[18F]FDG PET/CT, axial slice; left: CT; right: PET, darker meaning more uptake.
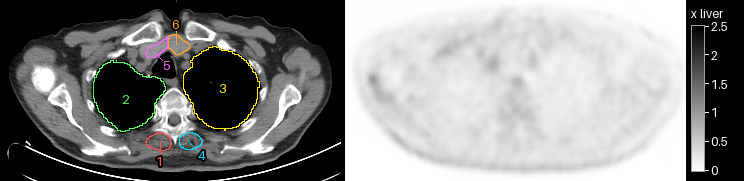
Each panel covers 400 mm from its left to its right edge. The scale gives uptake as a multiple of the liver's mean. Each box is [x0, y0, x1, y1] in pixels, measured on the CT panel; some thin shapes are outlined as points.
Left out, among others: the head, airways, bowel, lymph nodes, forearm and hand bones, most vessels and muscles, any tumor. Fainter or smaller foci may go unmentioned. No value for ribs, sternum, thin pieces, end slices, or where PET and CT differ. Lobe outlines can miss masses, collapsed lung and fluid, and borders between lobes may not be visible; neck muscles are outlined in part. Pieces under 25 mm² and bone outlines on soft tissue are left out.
Chest.
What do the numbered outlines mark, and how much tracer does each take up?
1: right deep back muscles, mean uptake 0.4 times the liver's
2: right upper lobe, mean uptake 0.2 times the liver's
3: left upper lobe, mean uptake 0.2 times the liver's
4: left deep back muscles, mean uptake 0.3 times the liver's
5: right thyroid lobe
6: left thyroid lobe, mean uptake 0.3 times the liver's
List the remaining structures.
Left clavicle: [186, 22, 216, 40]; mean uptake 0.4 times the liver's
Right clavicle: [122, 23, 159, 44]; mean uptake 0.4 times the liver's
Right humerus: [32, 65, 56, 93]
Left scapula: outline 287,85 292,85 299,91 300,99 286,109 281,121 264,138 263,142 270,148 258,152 224,148 226,144 249,144 264,134 278,114 279,98; mean uptake 0.3 times the liver's
Right scapula: outline 60,84 65,85 71,99 73,118 86,134 108,146 120,143 128,150 108,150 101,154 86,152 84,150 91,143 85,134 69,120 62,107 48,99 50,93; mean uptake 0.3 times the liver's
Vertebrae (parts of two levels): [160, 88, 186, 107] and [151, 105, 195, 141]
Right ribs: [109, 49, 123, 58] and [87, 71, 95, 81] and [88, 100, 93, 110] and [155, 107, 160, 118] and [100, 126, 114, 135]
Left ribs: [218, 42, 234, 51] and [250, 61, 260, 73] and [260, 88, 266, 100] and [188, 107, 191, 113] and [241, 118, 256, 131]